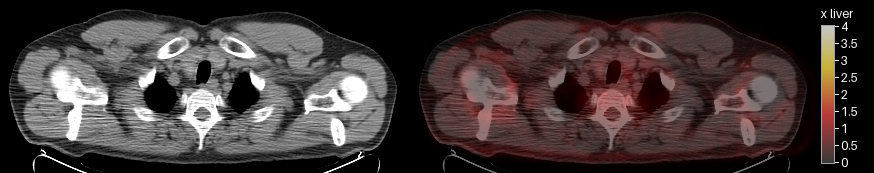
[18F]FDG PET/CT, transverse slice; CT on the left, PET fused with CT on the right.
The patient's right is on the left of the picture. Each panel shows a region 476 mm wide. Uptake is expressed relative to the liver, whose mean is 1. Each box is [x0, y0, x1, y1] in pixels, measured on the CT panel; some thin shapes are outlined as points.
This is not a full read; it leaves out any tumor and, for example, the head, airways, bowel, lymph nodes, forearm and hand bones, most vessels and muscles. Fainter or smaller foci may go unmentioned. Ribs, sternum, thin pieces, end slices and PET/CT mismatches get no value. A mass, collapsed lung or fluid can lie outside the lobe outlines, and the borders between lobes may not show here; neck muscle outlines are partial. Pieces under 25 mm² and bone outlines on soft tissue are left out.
The slice passes through the thoracic inlet.
Outlined structures:
- Upper lobe of the left lung: [229, 73, 258, 113]
- Upper lobe of the right lung: [145, 78, 176, 112]
- Left lobe of the thyroid: [202, 50, 225, 68]
- Right lobe of the thyroid: [182, 50, 201, 76]
- Left paraspinal muscles: [207, 124, 236, 148]; about 0.3 x liver
- Right paraspinal muscles: [168, 123, 197, 146]; about 0.2 x liver
- Left clavicle: [224, 37, 255, 59]; about 0.3 x liver
- Right clavicle: [156, 38, 186, 59]; about 0.3 x liver
- Left humerus: [335, 75, 367, 107]; about 0.1 x liver
- Right humerus: [50, 67, 76, 91]
- Left scapula: [305, 88, 350, 144]; about 0.4 x liver
- Right scapula: [56, 78, 107, 139]; about 0.4 x liver
- Vertebra: outline 198,91 206,91 212,95 216,111 221,116 204,134 200,148 199,132 188,120 180,118 186,111 189,97
- Right ribs: [140, 68, 155, 88] and [137, 108, 155, 120]
- Left ribs: [251, 73, 263, 90] and [253, 107, 271, 121]